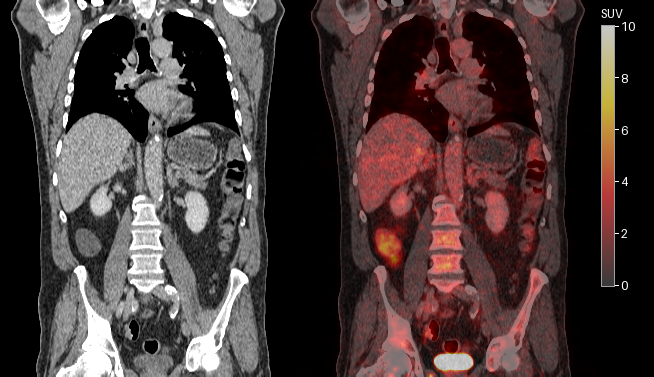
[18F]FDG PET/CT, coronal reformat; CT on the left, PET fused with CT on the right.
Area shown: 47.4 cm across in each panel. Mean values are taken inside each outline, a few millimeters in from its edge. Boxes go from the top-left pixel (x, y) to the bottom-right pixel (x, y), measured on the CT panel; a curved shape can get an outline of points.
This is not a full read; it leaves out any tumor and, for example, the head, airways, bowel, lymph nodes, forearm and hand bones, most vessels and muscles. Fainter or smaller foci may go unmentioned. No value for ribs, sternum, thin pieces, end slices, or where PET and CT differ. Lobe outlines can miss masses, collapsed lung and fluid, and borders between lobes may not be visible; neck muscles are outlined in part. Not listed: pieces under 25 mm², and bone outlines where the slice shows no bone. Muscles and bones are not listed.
The plane lies in the middle of the trunk.
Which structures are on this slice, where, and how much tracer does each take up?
The left adrenal is at (167, 165) to (178, 187). Right adrenal at outline (130, 150) (131, 160) (133, 162) (131, 163) (131, 166) (129, 168) (127, 168) (123, 172) (120, 172) (120, 169) (118, 167) (121, 163) (127, 162). Bladder (134, 354) to (172, 368): peak above the display maximum of SUV 10. Left kidney, (184, 191) to (208, 233), mean SUV 2.3. Right kidney, (89, 186) to (111, 215), mean SUV 2.7. Liver, (57, 113) to (131, 211), mean SUV 2.3. Lower lobe of the left lung outline (193, 107) (213, 107) (217, 109) (217, 113) (234, 120) (237, 130) (217, 121) (197, 121) (168, 136) (167, 129) (181, 126) (192, 119) (197, 113): mean SUV 0.4. Lower lobe of the right lung (67, 84) to (147, 140): mean SUV 0.7. Middle lobe of the right lung at (95, 81) to (114, 89). Upper lobe of the left lung (163, 13) to (234, 119): mean SUV 0.5. Upper lobe of the right lung (74, 17) to (133, 83): mean SUV 0.5. Pancreas (181, 169) to (206, 188): mean SUV 1.5. The spleen is at (182, 126) to (209, 136). Stomach with its contents (167, 133) to (215, 170): mean SUV 0.8. Heart muscle at (179, 101) to (188, 115). Left atrium, (137, 83) to (175, 110), mean SUV 1.4. Aorta (144, 135) to (163, 203) and (151, 39) to (171, 55): mean SUV 2.2. The left iliac or femoral artery is at (165, 285) to (178, 299). Right iliac or femoral artery: (116, 302) to (123, 316). Left iliac or femoral vein, (153, 285) to (168, 301) and (181, 321) to (189, 335), mean SUV 1.4. Right iliac or femoral vein, (123, 287) to (133, 320), mean SUV 2.0. The portal or splenic vein is at (175, 171) to (180, 177). The pulmonary artery is at (161, 60) to (176, 74) and (121, 75) to (133, 83), mean SUV 1.6.
On PET there is increased uptake at (101, 199) to (103, 203), in or next to the right kidney (SUV up to 4.5 here).
There is a focus of increased uptake in the chest, right of the midline, next to the pulmonary artery and the upper lobe of the right lung (SUV up to 3.7 here), at (120, 73) to (124, 76).
There is also increased uptake at (77, 233) to (98, 263) and (125, 332) to (127, 335) (highest among them: SUV up to 6.3 here), outside the named organs.